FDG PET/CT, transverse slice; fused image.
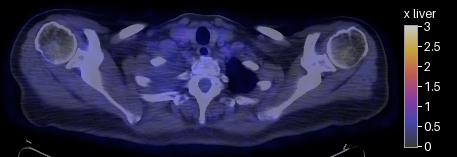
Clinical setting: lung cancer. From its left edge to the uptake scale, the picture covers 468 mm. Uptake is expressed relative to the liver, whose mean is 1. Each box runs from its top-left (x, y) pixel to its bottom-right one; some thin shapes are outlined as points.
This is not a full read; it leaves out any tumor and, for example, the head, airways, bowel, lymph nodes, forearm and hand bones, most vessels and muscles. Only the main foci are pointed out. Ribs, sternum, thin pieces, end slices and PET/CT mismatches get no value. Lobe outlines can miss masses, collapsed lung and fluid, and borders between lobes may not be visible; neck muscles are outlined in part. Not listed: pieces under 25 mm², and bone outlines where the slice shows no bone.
Level of the thoracic inlet.
The left upper lobe is at (228, 61) to (255, 92). The left thyroid lobe is at (202, 23) to (217, 45). The right thyroid lobe is at (186, 25) to (199, 42). Left deep back muscles, (207, 98) to (228, 120), mean uptake 0.3 times the liver's. The right deep back muscles are at (174, 97) to (198, 120), mean uptake 0.4 times the liver's. The left clavicle is at (260, 28) to (282, 40). Right clavicle: (119, 25) to (141, 38). The left humerus is at (327, 27) to (367, 67), mean uptake 0.1 times the liver's. Right humerus, (35, 22) to (76, 64), mean uptake 0.1 times the liver's. Left scapula outline (314, 34) (318, 34) (314, 43) (315, 51) (326, 54) (335, 69) (323, 71) (320, 82) (314, 88) (276, 116) (265, 118) (263, 114) (266, 108) (287, 100) (293, 93) (298, 78) (307, 74) (302, 57) (308, 36): mean uptake 0.3 times the liver's. The right scapula is at outline (85, 30) (94, 32) (102, 52) (98, 65) (102, 85) (115, 101) (132, 113) (135, 117) (132, 121) (101, 92) (84, 81) (78, 67) (66, 67) (76, 49) (83, 50) (87, 47) (88, 37), mean uptake 0.3 times the liver's. The vertebrae (parts of three levels) are at (191, 57) to (219, 74) and outline (203, 74) (217, 78) (223, 88) (207, 103) (203, 111) (203, 122) (200, 122) (199, 103) (185, 85) (194, 76) and (175, 95) to (187, 104) and (221, 98) to (233, 106), mean uptake 0.5 times the liver's. Right ribs at (150, 56) to (164, 65) and (182, 73) to (187, 77) and (136, 77) to (149, 85) and (143, 93) to (178, 100). Left ribs: (243, 61) to (257, 69) and (257, 81) to (271, 89) and (230, 95) to (258, 103).